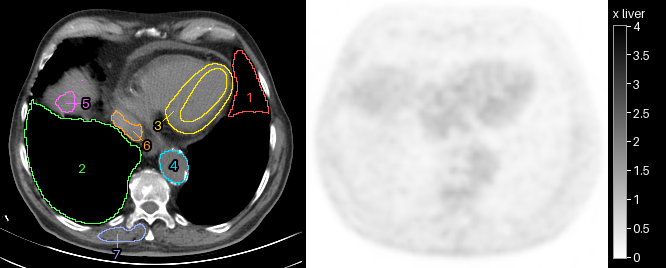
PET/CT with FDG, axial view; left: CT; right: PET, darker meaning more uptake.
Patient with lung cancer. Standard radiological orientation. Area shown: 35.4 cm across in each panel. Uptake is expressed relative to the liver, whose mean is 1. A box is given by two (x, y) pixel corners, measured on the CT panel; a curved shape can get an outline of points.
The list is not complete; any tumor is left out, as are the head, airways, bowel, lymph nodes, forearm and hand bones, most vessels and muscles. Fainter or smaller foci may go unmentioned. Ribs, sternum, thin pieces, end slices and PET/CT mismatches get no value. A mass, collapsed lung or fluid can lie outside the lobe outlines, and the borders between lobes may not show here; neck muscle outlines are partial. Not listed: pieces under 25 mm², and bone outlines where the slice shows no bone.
Lower chest and upper abdomen.
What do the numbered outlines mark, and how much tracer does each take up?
1: upper lobe of the left lung, about 0.2 x liver
2: lower lobe of the right lung, about 0.3 x liver
3: heart muscle, about 0.7 x liver
4: aorta, about 0.8 x liver
5: liver
6: IVC
7: right paraspinal muscles, about 0.4 x liver
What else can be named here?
Lower lobe of the left lung: (178, 112)-(269, 223); about 0.2 x liver
Middle lobe of the right lung: outline (61, 44) (65, 49) (73, 50) (77, 55) (81, 54) (81, 61) (69, 63) (53, 81) (46, 83) (40, 93) (34, 94) (33, 87) (38, 74)
Right atrium: (113, 84)-(150, 122); about 0.8 x liver
Left ventricle: (181, 69)-(225, 120); about 0.8 x liver
Right ventricle: (136, 57)-(206, 110); about 0.7 x liver
Left paraspinal muscles: (155, 225)-(203, 244); about 0.4 x liver
Vertebrae (parts of two levels): (126, 180)-(173, 227) and (146, 232)-(153, 239); about 0.8 x liver
Right ribs: (40, 55)-(50, 68) and (22, 104)-(26, 120) and (20, 145)-(28, 173) and (57, 216)-(88, 230) and (109, 216)-(123, 225)
Left ribs: (258, 73)-(269, 96) and (270, 126)-(274, 148) and (254, 171)-(268, 201) and (174, 215)-(187, 224) and (207, 224)-(229, 232)